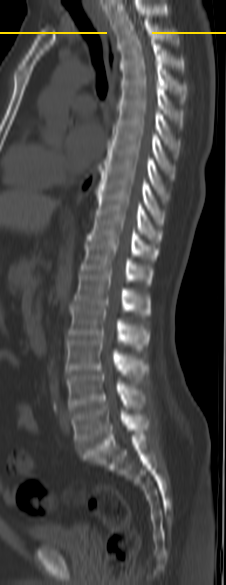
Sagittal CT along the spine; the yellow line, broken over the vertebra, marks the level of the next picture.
The line runs through the body of T2.
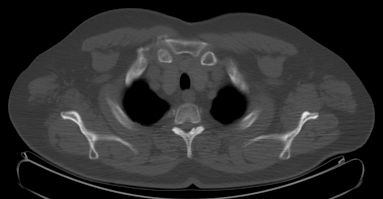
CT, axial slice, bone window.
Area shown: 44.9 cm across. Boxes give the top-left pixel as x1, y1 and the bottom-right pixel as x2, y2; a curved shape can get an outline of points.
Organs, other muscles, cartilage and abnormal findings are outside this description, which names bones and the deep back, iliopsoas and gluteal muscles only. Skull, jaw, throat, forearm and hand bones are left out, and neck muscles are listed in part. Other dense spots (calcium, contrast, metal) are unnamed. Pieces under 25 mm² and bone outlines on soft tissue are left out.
Labeled structures:
- T2 vertebra: x1=174 y1=104 x2=200 y2=124 and outline 198,127 203,129 192,138 190,142 191,155 188,157 185,140 172,129 177,128 187,133
- Left 1st rib: x1=228 y1=65 x2=246 y2=93
- Left 2nd rib: x1=240 y1=111 x2=257 y2=128
- Right 1st rib: x1=125 y1=52 x2=147 y2=84
- Right 2nd rib: outline 108,99 115,103 133,123 132,128 128,128 117,119 108,103
- Sternum: x1=164 y1=37 x2=208 y2=56
- Left clavicle: x1=200 y1=50 x2=219 y2=65
- Right clavicle: x1=155 y1=48 x2=172 y2=62
- Left scapula: outline 305,110 316,112 317,117 303,124 287,158 280,157 283,144 279,140 267,138 255,141 259,136 282,134 291,130
- Right scapula: outline 71,109 76,110 93,131 114,135 129,143 133,149 117,140 98,140 95,144 97,157 91,158 88,142 79,127 61,116 61,112
- Left deep back muscles: x1=193 y1=133 x2=218 y2=156
- Right deep back muscles: x1=155 y1=133 x2=184 y2=155